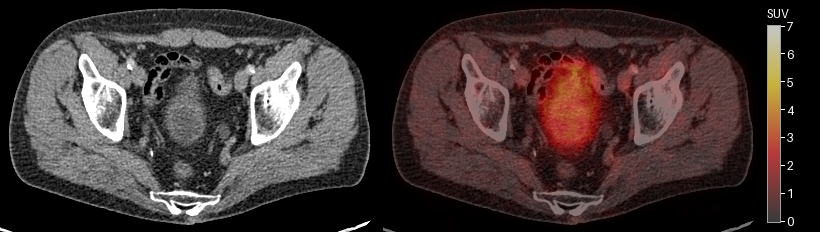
PET/CT with FDG, transverse slice; CT on the left, PET fused with CT on the right.
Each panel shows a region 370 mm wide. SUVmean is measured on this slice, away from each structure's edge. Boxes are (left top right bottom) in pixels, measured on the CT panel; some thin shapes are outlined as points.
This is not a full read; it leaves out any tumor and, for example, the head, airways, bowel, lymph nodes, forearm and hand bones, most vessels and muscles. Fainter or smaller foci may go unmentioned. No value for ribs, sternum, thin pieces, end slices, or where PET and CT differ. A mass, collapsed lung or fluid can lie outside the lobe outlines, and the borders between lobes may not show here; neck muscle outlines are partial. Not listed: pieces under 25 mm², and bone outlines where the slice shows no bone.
Pelvis.
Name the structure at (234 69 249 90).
Left external iliac vein.
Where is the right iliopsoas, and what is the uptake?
At (82 38 127 84); SUVmean 0.7.
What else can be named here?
Sacrum: (150 191 219 214); SUVmean 0.3
Right external iliac artery: (126 58 135 68)
Right gluteus maximus: outline 29,123 56,142 96,155 127,172 144,189 147,201 134,202 121,194 73,181 43,167 29,139; SUVmean 0.5
Left gluteus maximus: outline 342,137 347,137 346,150 335,167 283,179 242,201 228,199 231,188 240,178 271,158; SUVmean 0.4
Right external iliac vein: (133 66 145 85)
Left gluteus medius: (287 60 352 145); SUVmean 0.6
Urinary bladder: (171 76 201 119); peak SUV 3.8 in this picture
Right gluteus medius: (28 54 70 139); SUVmean 0.6
Left ilium and acetabulum: (251 61 301 144); SUVmean 0.5
Right ilium and acetabulum: (79 54 125 141); SUVmean 0.7
Left gluteus minimus: outline 311,61 319,63 321,99 301,130 280,139 307,90; SUVmean 0.7
Left external iliac artery: (246 65 255 73)
Right gluteus minimus: (56 49 93 130); SUVmean 0.6
Left iliopsoas: (253 43 302 80); SUVmean 0.9